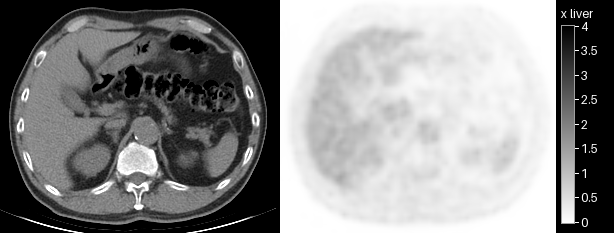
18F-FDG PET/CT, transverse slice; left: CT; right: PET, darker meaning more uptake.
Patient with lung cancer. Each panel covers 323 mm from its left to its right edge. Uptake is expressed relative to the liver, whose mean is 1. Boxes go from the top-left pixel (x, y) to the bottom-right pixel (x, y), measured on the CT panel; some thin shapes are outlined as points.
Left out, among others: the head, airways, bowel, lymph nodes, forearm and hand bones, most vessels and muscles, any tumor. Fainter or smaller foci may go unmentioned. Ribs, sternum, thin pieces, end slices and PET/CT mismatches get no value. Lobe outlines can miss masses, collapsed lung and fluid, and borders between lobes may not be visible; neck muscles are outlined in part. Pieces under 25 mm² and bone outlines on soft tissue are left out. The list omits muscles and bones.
The slice passes through the abdomen.
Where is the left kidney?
At (179, 155) to (190, 165).
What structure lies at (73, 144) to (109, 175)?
Right kidney.
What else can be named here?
Right adrenal gland: (106, 129) to (120, 142)
Spleen: (205, 133) to (237, 177); mean uptake 0.7 times the liver's
Portal and splenic vein: (99, 103) to (114, 115) and (188, 129) to (195, 137)
Gallbladder: (60, 84) to (85, 110); mean uptake 0.6 times the liver's
Stomach: (104, 38) to (159, 72); mean uptake 0.7 times the liver's
Liver: (24, 28) to (137, 188) and (96, 64) to (105, 72); mean uptake on this slice 1.0 times the whole liver's mean
Pancreas: (194, 128) to (209, 145) and (159, 103) to (173, 122)
Inferior vena cava: (105, 119) to (125, 128)
Aorta: (135, 120) to (158, 143); mean uptake 0.8 times the liver's